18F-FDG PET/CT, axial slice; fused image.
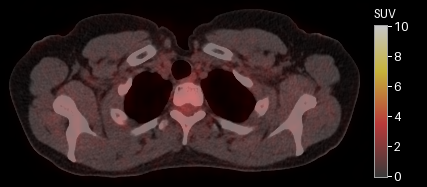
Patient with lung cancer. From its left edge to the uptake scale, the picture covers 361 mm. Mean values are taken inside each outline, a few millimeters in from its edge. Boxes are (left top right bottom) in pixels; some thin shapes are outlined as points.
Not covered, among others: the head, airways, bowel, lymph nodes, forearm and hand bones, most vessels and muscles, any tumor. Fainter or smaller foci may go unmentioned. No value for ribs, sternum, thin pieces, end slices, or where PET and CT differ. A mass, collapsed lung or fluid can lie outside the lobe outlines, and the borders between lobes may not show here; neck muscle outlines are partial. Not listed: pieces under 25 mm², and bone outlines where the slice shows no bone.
The slice passes through the thoracic inlet.
Upper lobe of the left lung (202 69 254 121): mean SUV 0.4. The upper lobe of the right lung is at (126 72 171 121), mean SUV 0.4. The left paraspinal muscles are at (190 122 217 145), mean SUV 0.8. Right paraspinal muscles, (156 122 181 144), mean SUV 0.7. The left clavicle is at (203 42 231 59), mean SUV 0.5. The right clavicle is at (128 44 156 65), mean SUV 0.6. Left scapula, outline 305,94 314,97 316,103 301,116 302,152 296,154 289,131 272,134, mean SUV 1.0. Right scapula, outline 60,96 69,97 87,126 106,142 103,144 89,133 81,134 75,144 74,161 68,157 66,133 69,121 53,107, mean SUV 1.1. Vertebrae (parts of two levels) (173 83 201 105) and outline 172,111 180,112 184,117 191,117 196,112 205,114 189,126 185,142 184,129 181,123 170,114 and (159 120 166 128): mean SUV 2.1. Right ribs: (118 78 131 94) and (112 109 126 124) and (133 119 158 133). Left ribs at (233 71 251 87) and (255 98 266 114) and (217 119 251 133).